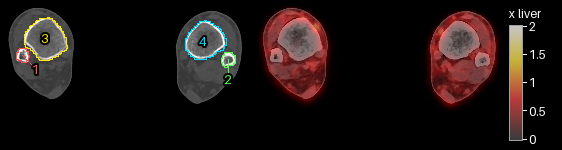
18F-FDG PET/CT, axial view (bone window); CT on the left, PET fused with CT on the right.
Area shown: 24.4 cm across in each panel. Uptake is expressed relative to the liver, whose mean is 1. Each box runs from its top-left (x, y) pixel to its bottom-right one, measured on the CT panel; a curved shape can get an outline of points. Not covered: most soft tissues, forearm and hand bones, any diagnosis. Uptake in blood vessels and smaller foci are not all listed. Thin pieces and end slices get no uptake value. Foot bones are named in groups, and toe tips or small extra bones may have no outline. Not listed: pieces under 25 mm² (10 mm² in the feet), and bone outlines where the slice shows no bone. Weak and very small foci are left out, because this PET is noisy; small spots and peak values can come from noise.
The slice passes through the lower legs.
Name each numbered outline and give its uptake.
1: right fibula
2: left fibula
3: right tibia, about 0.1 x liver
4: left tibia, about 0.1 x liver